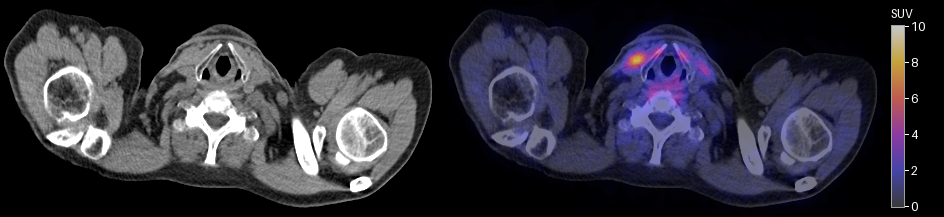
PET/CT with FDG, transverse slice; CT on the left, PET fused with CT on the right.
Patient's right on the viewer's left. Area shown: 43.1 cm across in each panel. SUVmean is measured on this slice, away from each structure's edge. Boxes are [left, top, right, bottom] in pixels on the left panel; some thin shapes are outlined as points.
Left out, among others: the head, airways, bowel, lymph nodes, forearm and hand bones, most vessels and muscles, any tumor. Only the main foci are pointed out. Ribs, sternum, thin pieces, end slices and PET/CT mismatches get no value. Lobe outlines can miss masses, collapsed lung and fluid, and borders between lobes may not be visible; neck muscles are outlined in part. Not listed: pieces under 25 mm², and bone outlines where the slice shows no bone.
Level of the lower cervical spine.
Outlined structures:
Left deep back muscles (part): [220, 138, 247, 163]; SUVmean 1.0
Right deep back muscles (part): [174, 131, 203, 157]; SUVmean 1.2
Left clavicle: [293, 119, 319, 175]; SUVmean 0.6
Right clavicle: [81, 125, 111, 156]; SUVmean 0.6
Left humerus: [336, 108, 386, 162]; SUVmean 0.5
Right humerus: [43, 66, 92, 122]; SUVmean 0.5
Left scapula: [312, 127, 324, 165] and [350, 176, 371, 191] and [331, 150, 352, 165]; SUVmean 0.5
Right scapula: [48, 123, 87, 146]; SUVmean 0.7
Vertebrae (parts of three levels): [212, 91, 225, 95] and outline 204,99 214,102 227,99 237,115 249,111 256,113 256,117 245,119 242,130 229,130 220,138 214,150 214,163 206,161 208,135 202,127 189,124 186,121 188,111 178,106 178,102 185,101 197,108 and [175, 121, 182, 130] and [244, 127, 257, 140]; SUVmean 1.4
A focus of increased uptake lies in the lower neck, right of the midline, in front of the spine, at [176, 45, 220, 71]; peak SUV 8.3 in this picture. There is a focus of increased uptake in the lower neck, left of the midline, in front of the spine (peak SUV 4.8 in this picture), at [230, 48, 246, 63]. There is a focus of increased uptake in the lower neck, far left of the midline (peak SUV 4.6 in this picture), at [250, 59, 265, 77]. Focal uptake in the lower neck, near the midline, next to the spine, at [200, 72, 239, 105]: peak SUV 4.5 in this picture.